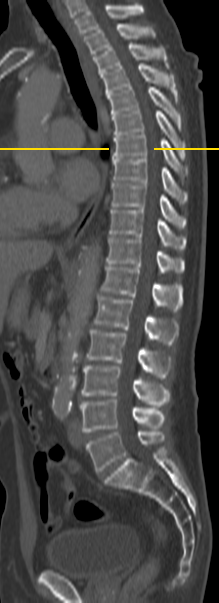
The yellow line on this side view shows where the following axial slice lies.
Level: T7.
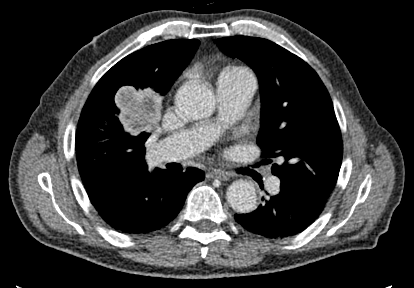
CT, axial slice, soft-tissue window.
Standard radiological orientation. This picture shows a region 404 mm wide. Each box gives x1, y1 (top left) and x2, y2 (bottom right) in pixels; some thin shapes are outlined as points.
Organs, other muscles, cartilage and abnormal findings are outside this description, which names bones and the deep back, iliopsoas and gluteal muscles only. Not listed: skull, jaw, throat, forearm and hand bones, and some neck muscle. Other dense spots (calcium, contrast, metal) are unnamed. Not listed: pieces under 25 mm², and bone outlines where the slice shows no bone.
| Structure | Location |
|---|---|
| part of T6 | x1=202 y1=246 x2=207 y2=256 |
| T7 vertebra | x1=186 y1=186 x2=222 y2=222 and x1=179 y1=229 x2=230 y2=242 |
| left 4th rib | x1=283 y1=40 x2=307 y2=60 |
| left 5th rib | x1=334 y1=100 x2=345 y2=131 |
| left 6th rib | x1=337 y1=160 x2=350 y2=188 |
| left 7th rib | outline 326,214 330,214 318,233 299,247 285,247 292,245 294,238 |
| right 4th rib | outline 137,38 141,42 136,45 135,50 117,60 94,81 94,84 91,82 95,72 |
| right 5th rib | x1=65 y1=125 x2=73 y2=159 |
| right 6th rib | x1=72 y1=178 x2=88 y2=211 |
| right 7th rib | x1=100 y1=228 x2=133 y2=245 |
| right 8th rib | x1=171 y1=216 x2=184 y2=230 |
| sternum | x1=188 y1=23 x2=229 y2=37 |
| left scapula | outline 367,176 370,178 370,186 365,199 354,207 343,224 328,234 331,228 347,217 356,200 359,188 |
| right scapula | outline 41,173 48,174 53,198 60,211 67,219 77,224 81,232 58,212 51,195 42,188 38,181 38,176 |
| left deep back muscles | x1=209 y1=242 x2=256 y2=261 |
| right deep back muscles | x1=152 y1=240 x2=198 y2=261 |